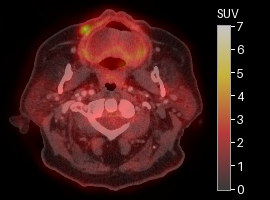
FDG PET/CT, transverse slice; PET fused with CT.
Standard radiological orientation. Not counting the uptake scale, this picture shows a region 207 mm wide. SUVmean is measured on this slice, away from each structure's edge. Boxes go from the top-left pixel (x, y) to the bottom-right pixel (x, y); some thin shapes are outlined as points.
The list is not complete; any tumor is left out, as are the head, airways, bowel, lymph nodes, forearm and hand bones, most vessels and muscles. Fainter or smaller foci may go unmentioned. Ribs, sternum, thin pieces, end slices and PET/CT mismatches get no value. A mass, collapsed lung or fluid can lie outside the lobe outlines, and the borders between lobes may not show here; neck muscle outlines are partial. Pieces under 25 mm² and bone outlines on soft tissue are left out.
Level of the upper cervical spine.
On this slice:
- Cervical vertebrae (parts of two levels): outline (100, 99) (104, 99) (101, 115) (95, 119) (103, 128) (113, 131) (128, 123) (127, 128) (115, 138) (109, 139) (103, 135) (82, 113) (71, 108) (77, 102) (87, 105) and (105, 99) to (116, 110) and (120, 100) to (133, 116) and (142, 102) to (150, 108)